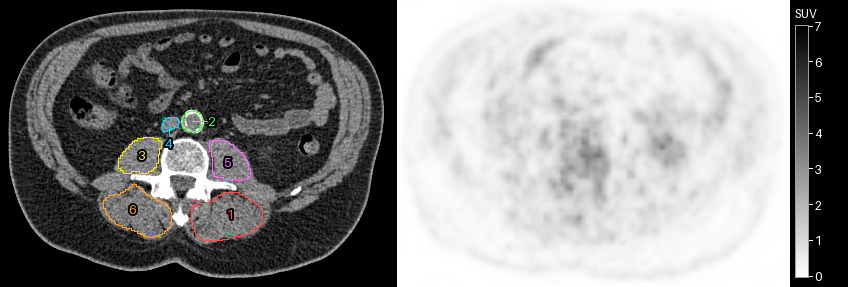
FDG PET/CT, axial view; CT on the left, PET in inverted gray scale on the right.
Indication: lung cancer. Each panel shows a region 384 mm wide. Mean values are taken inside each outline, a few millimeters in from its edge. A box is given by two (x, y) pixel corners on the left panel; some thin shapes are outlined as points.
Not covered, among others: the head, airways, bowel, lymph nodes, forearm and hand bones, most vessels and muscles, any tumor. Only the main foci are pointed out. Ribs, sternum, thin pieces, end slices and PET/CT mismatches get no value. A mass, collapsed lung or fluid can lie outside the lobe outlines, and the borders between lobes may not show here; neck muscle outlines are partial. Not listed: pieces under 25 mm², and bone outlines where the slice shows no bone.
Abdominal level.
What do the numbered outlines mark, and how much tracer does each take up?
1: left deep back muscles, SUVmean about 0.8
2: aorta, SUVmean about 1.5
3: right psoas, SUVmean about 0.9
4: inferior vena cava
5: left psoas, SUVmean about 0.8
6: right deep back muscles, SUVmean about 0.8
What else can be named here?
Vertebrae (parts of two levels): outline (182, 139) (201, 144) (207, 155) (205, 177) (209, 181) (233, 184) (234, 190) (212, 188) (205, 200) (200, 197) (200, 189) (195, 187) (196, 177) (172, 173) (168, 183) (159, 189) (158, 196) (152, 196) (150, 183) (132, 179) (134, 174) (151, 177) (161, 174) (166, 146) and (160, 186)-(173, 197) and (188, 188)-(199, 197) and (172, 211)-(187, 224); SUVmean about 2.4
Left rib: (291, 187)-(299, 194)